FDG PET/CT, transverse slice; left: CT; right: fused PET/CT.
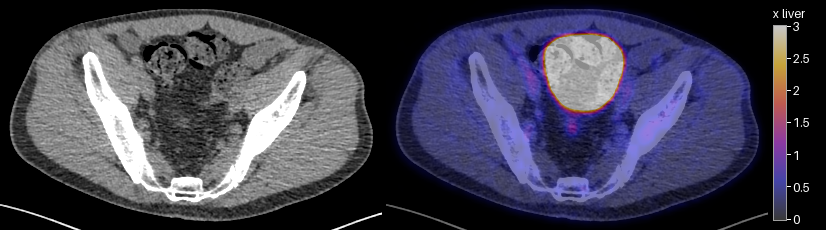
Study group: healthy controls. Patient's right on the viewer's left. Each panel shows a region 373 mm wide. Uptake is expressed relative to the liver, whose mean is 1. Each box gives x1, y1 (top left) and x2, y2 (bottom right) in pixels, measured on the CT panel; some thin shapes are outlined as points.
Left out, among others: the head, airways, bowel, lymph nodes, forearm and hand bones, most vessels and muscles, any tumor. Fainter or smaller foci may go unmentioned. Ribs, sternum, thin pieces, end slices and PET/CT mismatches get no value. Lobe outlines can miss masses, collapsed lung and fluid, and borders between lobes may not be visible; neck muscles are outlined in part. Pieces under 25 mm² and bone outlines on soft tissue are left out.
Pelvis.
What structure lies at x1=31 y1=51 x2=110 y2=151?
Right gluteus medius, mean uptake 0.3 times the liver's.
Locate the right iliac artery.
At x1=132 y1=57 x2=142 y2=68.
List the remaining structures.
Left ilium: outline 299,71 304,72 305,83 295,113 267,147 254,155 237,183 235,160 252,118 276,100; mean uptake 0.6 times the liver's
Right iliopsoas: x1=85 y1=34 x2=139 y2=103; mean uptake 0.4 times the liver's
Left gluteus minimus: outline 316,71 324,72 324,77 315,106 298,130 286,134 305,100 309,78; mean uptake 0.4 times the liver's
Left iliac artery: x1=234 y1=81 x2=244 y2=91
Right iliac vein: x1=142 y1=72 x2=153 y2=102
Left gluteus medius: x1=271 y1=66 x2=351 y2=159; mean uptake 0.3 times the liver's
Sacrum: outline 138,136 153,177 162,188 169,188 173,178 194,177 201,180 202,190 207,192 223,180 232,165 234,185 221,194 197,201 172,200 163,191 150,190 138,179; mean uptake 0.5 times the liver's
Right gluteus minimus: outline 68,47 76,51 82,83 101,121 99,126 86,116 72,96 66,77 65,52; mean uptake 0.5 times the liver's
Left iliopsoas: x1=240 y1=51 x2=307 y2=110; mean uptake 0.4 times the liver's
Left iliac vein: x1=228 y1=94 x2=242 y2=113
Right gluteus maximus: outline 34,131 62,135 102,158 138,184 141,197 117,193 55,159 40,147; mean uptake 0.3 times the liver's
Right ilium: outline 88,52 96,57 105,82 124,104 136,131 139,155 136,176 132,177 123,167 86,90 83,55; mean uptake 0.4 times the liver's
Left gluteus maximus: outline 349,129 353,132 353,140 336,167 245,202 229,202 232,192 266,168 295,163 324,148; mean uptake 0.3 times the liver's
There is increased uptake at x1=158 y1=34 x2=237 y2=111 (peak above 3 times the liver's mean, the top of the scale).